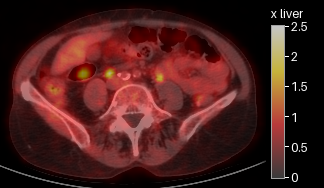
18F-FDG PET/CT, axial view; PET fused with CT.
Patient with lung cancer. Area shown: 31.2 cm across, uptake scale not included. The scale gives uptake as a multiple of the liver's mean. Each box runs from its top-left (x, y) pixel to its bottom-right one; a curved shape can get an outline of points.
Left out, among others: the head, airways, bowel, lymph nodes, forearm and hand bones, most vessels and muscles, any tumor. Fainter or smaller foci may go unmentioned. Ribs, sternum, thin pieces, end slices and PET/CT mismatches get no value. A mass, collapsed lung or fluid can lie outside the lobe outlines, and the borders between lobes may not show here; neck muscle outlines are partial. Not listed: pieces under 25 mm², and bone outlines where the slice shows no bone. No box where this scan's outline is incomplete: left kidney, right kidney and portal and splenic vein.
Level of the iliac crests.
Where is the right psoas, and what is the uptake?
At (84, 80) to (106, 110); mean uptake 0.6 times the liver's.
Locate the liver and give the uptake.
At (51, 33) to (108, 73); mean uptake on this slice 1.0 times the whole liver's mean.
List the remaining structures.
Gallbladder: (86, 46) to (99, 59)
Right deep back muscles: (90, 132) to (130, 165); mean uptake 0.4 times the liver's
Vertebra: outline (130, 84) (144, 87) (155, 105) (170, 114) (162, 120) (152, 121) (140, 131) (136, 141) (136, 155) (128, 134) (115, 130) (117, 118) (114, 115) (100, 118) (108, 110) (115, 93); mean uptake 0.8 times the liver's
Right common iliac vein: (108, 79) to (114, 86)
Right gluteus medius: outline (35, 106) (61, 121) (69, 136) (62, 136) (47, 124) (36, 113); mean uptake 0.7 times the liver's
Left deep back muscles: (141, 132) to (179, 164); mean uptake 0.4 times the liver's
Left common iliac artery: (133, 70) to (140, 77)
Left ilium: outline (231, 92) (235, 96) (227, 105) (206, 117) (187, 139) (184, 137) (180, 128) (186, 119); mean uptake 0.5 times the liver's
Left psoas: (156, 80) to (181, 109); mean uptake 0.5 times the liver's
Right ilium: outline (25, 81) (51, 105) (84, 128) (89, 139) (88, 146) (81, 148) (58, 117) (22, 96) (20, 87); mean uptake 0.7 times the liver's
Right common iliac artery: (118, 71) to (129, 79)